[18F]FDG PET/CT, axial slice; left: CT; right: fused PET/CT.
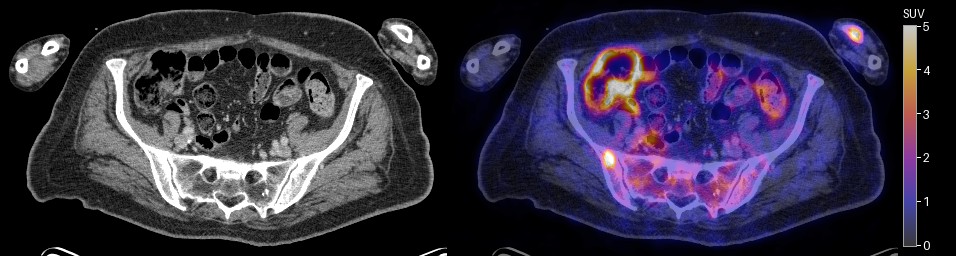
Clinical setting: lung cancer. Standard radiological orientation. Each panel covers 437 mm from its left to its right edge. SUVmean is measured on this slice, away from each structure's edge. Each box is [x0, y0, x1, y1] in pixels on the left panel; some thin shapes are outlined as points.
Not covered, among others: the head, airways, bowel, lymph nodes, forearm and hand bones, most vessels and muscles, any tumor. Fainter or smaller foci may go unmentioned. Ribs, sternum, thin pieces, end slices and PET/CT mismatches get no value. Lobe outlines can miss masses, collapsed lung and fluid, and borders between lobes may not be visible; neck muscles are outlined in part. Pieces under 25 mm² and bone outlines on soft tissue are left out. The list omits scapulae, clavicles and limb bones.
Pelvic level.
[{"structure": "left iliac artery", "location": "[281, 136, 288, 143]"}, {"structure": "right iliac artery", "location": "[183, 127, 192, 134]"}, {"structure": "left iliac vein", "location": "[275, 144, 291, 157]"}, {"structure": "right iliac vein", "location": "[175, 135, 186, 146]"}, {"structure": "left deep back muscles", "location": "[235, 209, 255, 222]"}, {"structure": "right deep back muscles", "location": "[196, 204, 223, 220]", "uptake": "SUVmean about 0.9"}, {"structure": "left gluteus maximus", "location": "outline 364,175 376,178 376,191 313,212 295,222 286,220 310,196", "uptake": "SUVmean about 0.5"}, {"structure": "right gluteus maximus", "location": "outline 96,161 111,161 134,173 177,214 153,211 126,192 96,180 89,172 90,162", "uptake": "SUVmean about 0.5"}, {"structure": "left gluteus medius", "location": "outline 375,99 382,102 388,115 385,148 379,160 368,168 350,171 322,185 312,186 315,176 364,134", "uptake": "SUVmean about 0.7"}, {"structure": "right gluteus medius", "location": "outline 95,90 98,90 100,108 108,125 146,159 151,178 114,155 84,148 81,143 84,113 87,99", "uptake": "SUVmean about 0.7"}, {"structure": "left gluteus minimus", "location": "outline 366,95 369,96 369,106 362,131 348,148 333,154 352,131 361,101"}, {"structure": "right gluteus minimus", "location": "outline 107,75 111,78 114,87 112,108 122,131 113,125 107,114"}, {"structure": "left iliopsoas", "location": "outline 349,90 352,95 348,117 336,138 308,154 296,151 287,137 289,119 293,115 305,116 307,132 323,129 337,117", "uptake": "SUVmean about 1.1"}, {"structure": "right iliopsoas", "location": "[124, 104, 180, 148]", "uptake": "SUVmean about 1.3"}, {"structure": "left hip bone", "location": "outline 357,75 372,81 360,96 348,134 319,162 303,194 282,211 275,212 296,159 325,149 346,125 357,88", "uptake": "SUVmean about 1.7"}, {"structure": "right hip bone", "location": "outline 115,58 125,59 122,105 126,120 149,146 169,153 166,161 171,170 172,186 179,195 180,205 185,207 183,209 176,208 159,192 146,152 118,120 115,79 106,63", "uptake": "SUVmean about 1.6 outside the focus"}, {"structure": "sacrum", "location": "[169, 153, 294, 217]", "uptake": "SUVmean about 2.1"}]
There is a focus of increased uptake in the right hip bone (peak over SUV 5, where the scale ends), at [153, 151, 162, 165].
There is increased uptake outside the named organs at [140, 52, 163, 74], [399, 29, 407, 38] and [134, 82, 137, 93] (highest among them: peak over SUV 5, where the scale ends). Uptake is also increased at [152, 52, 191, 110] (peak over SUV 5, where the scale ends).